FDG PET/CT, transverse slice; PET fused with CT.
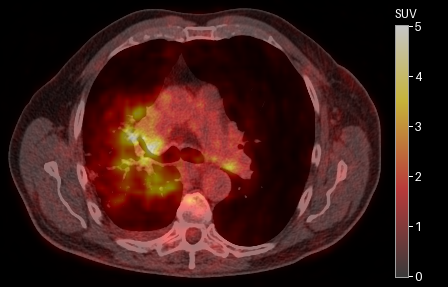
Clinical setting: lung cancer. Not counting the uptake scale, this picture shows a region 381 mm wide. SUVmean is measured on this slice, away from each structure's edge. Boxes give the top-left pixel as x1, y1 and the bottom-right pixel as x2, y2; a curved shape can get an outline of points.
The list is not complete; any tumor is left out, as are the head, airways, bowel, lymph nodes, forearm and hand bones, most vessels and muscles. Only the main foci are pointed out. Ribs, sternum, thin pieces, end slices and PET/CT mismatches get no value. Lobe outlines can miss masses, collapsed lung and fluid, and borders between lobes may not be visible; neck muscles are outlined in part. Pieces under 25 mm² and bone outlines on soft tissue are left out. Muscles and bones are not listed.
Thoracic level.
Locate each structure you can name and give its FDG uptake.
[{"structure": "left lower lobe", "location": "x1=214 y1=169 x2=303 y2=245", "uptake": "SUVmean 0.5"}, {"structure": "right lower lobe", "location": "x1=107 y1=183 x2=180 y2=230 and x1=166 y1=167 x2=177 y2=174", "uptake": "SUVmean 1.1"}, {"structure": "left upper lobe", "location": "x1=183 y1=37 x2=313 y2=179", "uptake": "SUVmean 0.4"}, {"structure": "right upper lobe", "location": "x1=83 y1=40 x2=180 y2=213", "uptake": "SUVmean 0.8"}, {"structure": "aorta", "location": "x1=161 y1=87 x2=193 y2=120 and x1=201 y1=167 x2=231 y2=200", "uptake": "SUVmean 1.6"}, {"structure": "pulmonary artery", "location": "x1=190 y1=84 x2=245 y2=169", "uptake": "SUVmean 1.6"}]
Increased uptake in the chest, right of the midline, next to the right upper lobe covers x1=116 y1=107 x2=158 y2=175 (peak above SUV 5, the top of the scale). There is a focus of increased uptake in the right lung field, in or next to the right lower lobe (peak SUV 3.8 in this picture), at x1=145 y1=166 x2=177 y2=194.